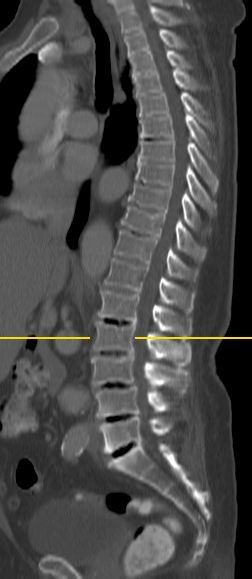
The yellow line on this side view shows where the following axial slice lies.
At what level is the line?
The slice is at L2.
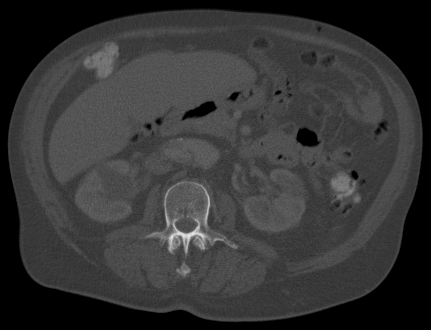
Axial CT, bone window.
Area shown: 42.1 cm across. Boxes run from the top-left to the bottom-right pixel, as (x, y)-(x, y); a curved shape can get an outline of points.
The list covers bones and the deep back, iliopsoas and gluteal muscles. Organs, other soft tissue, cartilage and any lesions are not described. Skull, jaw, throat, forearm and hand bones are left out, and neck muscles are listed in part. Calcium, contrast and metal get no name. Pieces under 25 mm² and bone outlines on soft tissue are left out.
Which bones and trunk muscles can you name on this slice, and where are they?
[{"structure": "part of L1", "location": "(169, 238)-(180, 252) and (178, 264)-(189, 275) and (193, 236)-(203, 249)"}, {"structure": "L2 vertebra", "location": "outline (183, 181) (203, 185) (209, 196) (206, 226) (223, 234) (235, 247) (222, 240) (210, 244) (208, 238) (203, 240) (200, 235) (193, 235) (186, 255) (180, 237) (172, 238) (169, 249) (168, 240) (147, 237) (166, 229) (164, 196) (172, 185)"}, {"structure": "left deep back muscles", "location": "(193, 245)-(262, 292)"}, {"structure": "right deep back muscles", "location": "(107, 242)-(178, 284)"}, {"structure": "left psoas", "location": "(218, 193)-(234, 229)"}, {"structure": "right psoas", "location": "(144, 188)-(158, 223)"}]